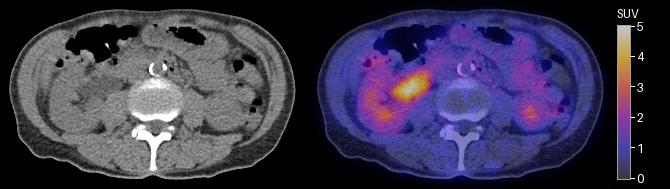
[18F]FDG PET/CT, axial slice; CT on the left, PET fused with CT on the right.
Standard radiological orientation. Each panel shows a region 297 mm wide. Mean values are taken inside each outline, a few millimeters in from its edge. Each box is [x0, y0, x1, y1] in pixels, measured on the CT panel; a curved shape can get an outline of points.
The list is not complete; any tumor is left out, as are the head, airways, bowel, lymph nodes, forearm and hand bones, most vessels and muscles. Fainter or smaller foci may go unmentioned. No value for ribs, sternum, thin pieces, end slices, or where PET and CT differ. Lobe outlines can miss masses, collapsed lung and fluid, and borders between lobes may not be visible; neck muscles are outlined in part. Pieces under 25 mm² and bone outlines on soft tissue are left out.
Abdominal level.
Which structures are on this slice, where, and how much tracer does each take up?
| Structure | Location | Uptake |
|---|---|---|
| left kidney | [207, 96, 241, 129] | mean SUV 2.0 |
| right kidney | [50, 67, 97, 127] | mean SUV 2.2 |
| liver | [41, 48, 60, 87] | - |
| stomach with its contents | [142, 24, 226, 57] | mean SUV 1.1 |
| aorta | [150, 59, 166, 75] | - |
| IVC | [128, 70, 144, 81] | - |
| left paraspinal muscles | [159, 138, 224, 169] | mean SUV 0.6 |
| right paraspinal muscles | [84, 138, 149, 171] | mean SUV 0.8 |
| left psoas muscle | [184, 90, 203, 126] | mean SUV 0.9 |
| right psoas muscle | [102, 90, 126, 126] | mean SUV 1.1 |
| vertebrae (parts of two levels) | [145, 79, 160, 87] and [139, 113, 175, 120] and [131, 125, 143, 135] and outline 142,130 149,133 154,139 161,133 169,133 170,135 169,138 162,140 155,149 153,156 155,169 150,169 151,145 146,138 138,137 | - |
There is also increased uptake at [90, 78, 116, 96] (peak above the display maximum of SUV 5).